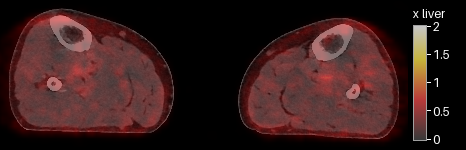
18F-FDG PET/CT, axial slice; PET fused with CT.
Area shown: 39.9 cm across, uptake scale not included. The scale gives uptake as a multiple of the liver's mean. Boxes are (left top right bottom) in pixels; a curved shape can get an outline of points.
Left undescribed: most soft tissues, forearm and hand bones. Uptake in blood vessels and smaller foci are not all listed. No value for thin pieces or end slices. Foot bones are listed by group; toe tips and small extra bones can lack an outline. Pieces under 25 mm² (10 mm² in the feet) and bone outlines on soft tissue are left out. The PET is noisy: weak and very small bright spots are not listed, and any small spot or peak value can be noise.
The slice passes through the lower legs.
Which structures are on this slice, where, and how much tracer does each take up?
Outlined structures:
Left fibula: (346 83 359 98)
Right fibula: (47 77 61 90)
Left tibia: (312 23 353 61); mean uptake 0.2 times the liver's
Right tibia: (50 14 92 52); mean uptake 0.2 times the liver's